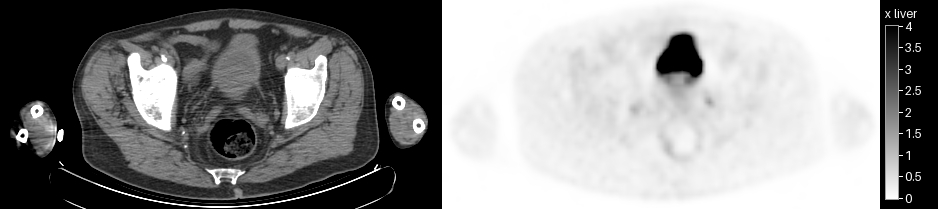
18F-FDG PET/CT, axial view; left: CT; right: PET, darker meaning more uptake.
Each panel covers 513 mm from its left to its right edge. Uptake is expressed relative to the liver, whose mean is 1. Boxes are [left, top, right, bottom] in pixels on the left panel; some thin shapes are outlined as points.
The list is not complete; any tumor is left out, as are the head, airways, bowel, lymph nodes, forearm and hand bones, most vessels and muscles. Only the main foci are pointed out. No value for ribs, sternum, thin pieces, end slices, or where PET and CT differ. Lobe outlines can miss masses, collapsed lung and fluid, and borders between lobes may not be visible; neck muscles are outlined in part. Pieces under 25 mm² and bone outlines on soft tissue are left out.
The slice passes through the pelvis.
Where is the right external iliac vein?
At [166, 56, 173, 65].
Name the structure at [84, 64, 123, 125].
Right gluteus medius, mean uptake 0.3 times the liver's.
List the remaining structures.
Sacrum: [207, 168, 245, 183]
Right iliopsoas: [123, 44, 158, 69]; mean uptake 0.4 times the liver's
Left ilium and acetabulum: [285, 56, 326, 128]; mean uptake 0.4 times the liver's
Right gluteus maximus: [102, 122, 207, 186]; mean uptake 0.3 times the liver's
Left iliopsoas: [291, 38, 330, 67]; mean uptake 0.3 times the liver's
Left external iliac vein: [275, 55, 286, 69]
Urinary bladder: [213, 34, 259, 96]; peak above 4 times the liver's mean, the top of the scale
Right gluteus minimus: outline 109,57 120,61 124,85 139,118 123,106 112,85 106,62; mean uptake 0.3 times the liver's
Left gluteus medius: [327, 58, 360, 123]; mean uptake 0.2 times the liver's
Left external iliac or femoral artery: [286, 52, 293, 59]
Right external iliac artery: [160, 51, 167, 60]
Left gluteus maximus: outline 353,116 356,116 354,135 347,150 316,159 273,179 252,181 247,177 259,164 298,139; mean uptake 0.2 times the liver's
Left gluteus minimus: outline 335,55 340,58 336,93 326,112 318,117 329,82 330,60; mean uptake 0.2 times the liver's
Right ilium and acetabulum: [128, 53, 175, 129]; mean uptake 0.5 times the liver's
On PET there is increased uptake at [214, 33, 260, 83], in or next to the urinary bladder (peak above 4 times the liver's mean, the top of the scale).